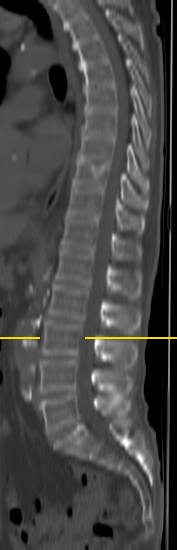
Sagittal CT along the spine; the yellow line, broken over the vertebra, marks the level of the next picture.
Level: L3.
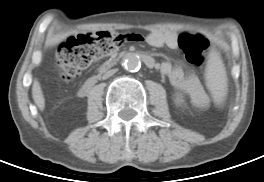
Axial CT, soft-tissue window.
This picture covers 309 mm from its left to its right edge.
Tissue areas on this L3 slice:
Visceral fat: 98 cm², mean density -82 HU
Skeletal muscle: 115 cm², mean density 17 HU
Subcutaneous fat: 84 cm², mean density -82 HU